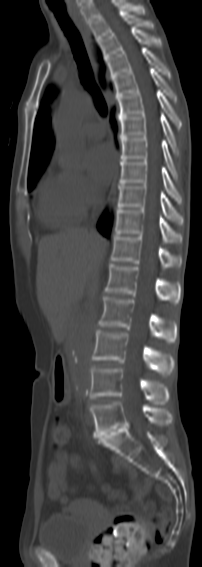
CT, curved sagittal reformat along the spine, bone window.
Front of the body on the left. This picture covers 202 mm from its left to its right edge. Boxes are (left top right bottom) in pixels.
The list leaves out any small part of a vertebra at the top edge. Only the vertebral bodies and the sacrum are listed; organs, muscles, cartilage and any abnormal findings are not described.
Vertebral bodies, top to bottom:
- T1: (82 4 97 19)
- T2: (91 19 107 37)
- T3: (101 36 119 55)
- T4: (106 54 130 74)
- T5: (114 74 138 93)
- T6: (119 96 143 115)
- T7: (122 117 144 134)
- T8: (122 138 146 158)
- T9: (122 162 146 182)
- T10: (119 186 146 206)
- T11: (116 210 143 233)
- T12: (113 237 141 260)
- L1: (108 267 138 293)
- L2: (101 297 133 326)
- L3: (94 333 127 359)
- L4: (91 369 122 395)
- L5: (92 402 125 433)
- Sacrum and coccyx: (100 426 185 554)